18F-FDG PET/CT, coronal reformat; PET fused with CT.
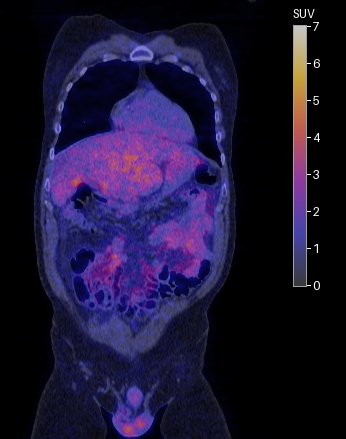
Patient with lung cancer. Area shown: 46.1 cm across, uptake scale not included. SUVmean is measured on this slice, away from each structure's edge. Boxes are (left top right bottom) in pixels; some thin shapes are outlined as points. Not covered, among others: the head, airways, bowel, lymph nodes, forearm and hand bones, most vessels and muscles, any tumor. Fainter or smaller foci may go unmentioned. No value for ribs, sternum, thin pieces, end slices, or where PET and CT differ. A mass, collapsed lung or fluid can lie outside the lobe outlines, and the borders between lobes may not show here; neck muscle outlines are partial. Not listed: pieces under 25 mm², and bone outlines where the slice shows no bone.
The plane lies in the front part of the trunk.
Anatomy and uptake:
- Liver: (50 133 186 205); SUVmean 2.5
- Left lower lobe: (217 159 219 162)
- Right middle lobe: (55 96 120 151); SUVmean 0.4, well below the liver
- Left upper lobe: outline 149,64 153,66 171,64 181,69 184,73 195,77 197,82 209,94 213,109 214,142 216,143 219,158 206,155 198,147 196,126 192,116 180,104 167,97 151,82 146,70 146,66; SUVmean 0.3, well below the liver
- Right upper lobe: (66 60 138 100); SUVmean 0.4, well below the liver
- Pancreas: (121 197 136 213)
- Stomach: (161 150 197 196); SUVmean 2.2, similar to the liver
- Myocardium: outline 171,105 177,105 189,114 195,126 195,134 190,140 184,140 183,142 170,140 159,130 157,125 158,116; SUVmean 1.6, below the liver
- Right atrium: (111 98 127 125); SUVmean 1.2, below the liver
- Left ventricle: (167 111 191 138); SUVmean 1.6, below the liver
- Right ventricle: (123 88 171 138); SUVmean 1.7, below the liver
- Portal and splenic vein: (119 191 125 196)
- Sternum: (130 45 152 61)
- Right ribs: (104 54 106 61) and (80 68 86 74) and (66 83 71 91) and (59 103 62 110) and (55 124 59 132) and (49 148 53 158) and (45 178 48 188)
- Left ribs: (200 79 204 85) and (211 94 216 100) and (215 113 217 121) and (215 133 220 140) and (220 152 223 164) and (222 182 226 194)